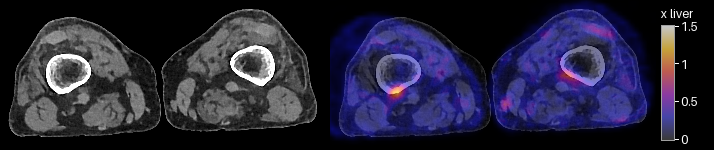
18F-FDG PET/CT, axial view; CT on the left, PET fused with CT on the right.
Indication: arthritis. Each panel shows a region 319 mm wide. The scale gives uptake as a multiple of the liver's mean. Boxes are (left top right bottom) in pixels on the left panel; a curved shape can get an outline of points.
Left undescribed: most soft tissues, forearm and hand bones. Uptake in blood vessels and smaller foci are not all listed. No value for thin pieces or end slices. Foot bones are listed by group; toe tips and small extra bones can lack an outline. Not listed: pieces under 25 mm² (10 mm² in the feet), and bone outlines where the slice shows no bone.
Thighs.
The left femur is at (231 45 274 85), mean uptake 0.1 times the liver's. Right femur (45 53 90 93): mean uptake 0.2 times the liver's outside the focus.
A focus of increased uptake lies at the edge of the right femur, at (60 87 72 96); peak uptake 1.2 times the liver's mean. A blood vessel, other physiologic uptake, inflammation or a lesion can look like this.